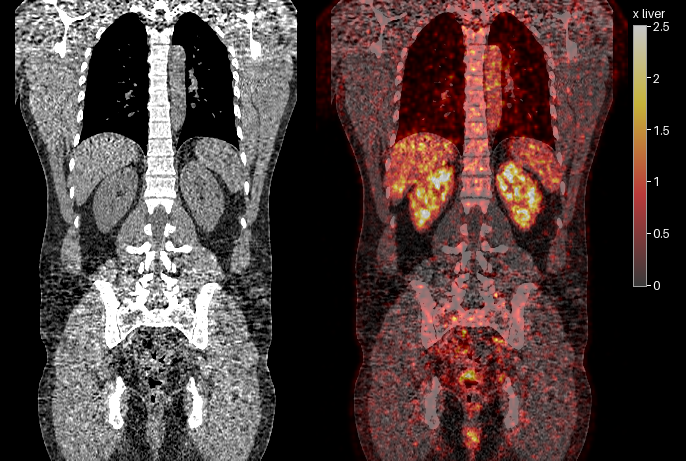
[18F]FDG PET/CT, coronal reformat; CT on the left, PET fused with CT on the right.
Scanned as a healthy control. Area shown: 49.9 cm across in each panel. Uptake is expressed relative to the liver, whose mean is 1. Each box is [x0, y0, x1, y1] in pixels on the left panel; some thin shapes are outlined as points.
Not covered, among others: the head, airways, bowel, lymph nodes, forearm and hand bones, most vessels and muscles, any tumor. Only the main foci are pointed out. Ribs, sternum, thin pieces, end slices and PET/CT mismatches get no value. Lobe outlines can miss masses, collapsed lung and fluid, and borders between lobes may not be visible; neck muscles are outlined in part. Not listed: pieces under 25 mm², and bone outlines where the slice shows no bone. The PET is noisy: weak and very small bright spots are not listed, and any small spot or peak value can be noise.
The plane lies in the back part of the trunk.
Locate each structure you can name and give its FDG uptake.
Right adrenal gland at [135, 158, 137, 163]. The left kidney is at [180, 162, 223, 232], mean uptake 1.6 times the liver's. Right kidney, [93, 168, 137, 233], mean uptake 1.6 times the liver's. Liver [73, 135, 137, 205]: here 1.0 times the whole liver's mean. The left lower lobe is at [177, 75, 237, 148] and [186, 75, 190, 88], mean uptake 0.4 times the liver's. Right lower lobe [79, 64, 148, 154]: mean uptake 0.4 times the liver's. Left upper lobe, [173, 15, 231, 96], mean uptake 0.3 times the liver's. The right upper lobe is at [87, 15, 146, 88], mean uptake 0.2 times the liver's. Spleen, [194, 139, 242, 192], mean uptake 0.9 times the liver's. Aorta, [168, 48, 185, 131], mean uptake 0.9 times the liver's. The left deep back muscles are at [168, 0, 176, 5] and [179, 274, 184, 279]. Right deep back muscles at [141, 0, 152, 6]. Left gluteus maximus [210, 345, 259, 460]: mean uptake 0.2 times the liver's. Right gluteus maximus [53, 342, 97, 460]: mean uptake 0.2 times the liver's. Left gluteus medius [210, 291, 243, 360]: mean uptake 0.2 times the liver's. Right gluteus medius [65, 287, 102, 360]: mean uptake 0.2 times the liver's. The left psoas is at [173, 200, 192, 233], mean uptake 0.1 times the liver's. The right psoas is at [118, 200, 144, 245], mean uptake 0.2 times the liver's. Left ilium [190, 282, 217, 349]: mean uptake 0.4 times the liver's. The left hip bone is at [186, 378, 201, 428], mean uptake 0.2 times the liver's. The right ilium is at [94, 281, 120, 347], mean uptake 0.5 times the liver's. Right hip bone, [108, 376, 125, 428], mean uptake 0.2 times the liver's. The sacrum is at [116, 299, 195, 340], mean uptake 0.5 times the liver's. Left scapula outline 248,10 252,10 253,13 251,22 252,39 257,41 260,47 259,53 254,59 250,52 250,32 247,23 236,15 238,12 245,13 and [266, 0, 274, 2]: mean uptake 0.2 times the liver's. The right scapula is at outline 43,0 56,0 55,5 57,8 63,10 69,16 87,15 76,19 68,25 65,32 65,50 62,58 55,52 55,42 63,39 64,26 56,7, mean uptake 0.3 times the liver's. Vertebrae (parts of 17 levels), [152, 0, 167, 11] and [139, 6, 154, 18] and [165, 6, 181, 18] and [149, 29, 168, 43] and [148, 45, 168, 59] and [149, 60, 166, 74] and [149, 76, 166, 90] and [148, 91, 168, 104] and [148, 105, 168, 120] and [148, 123, 170, 137] and [147, 139, 172, 156] and [146, 158, 174, 173] and [144, 177, 175, 197] and [145, 199, 171, 213] and [143, 224, 151, 235] and [164, 224, 174, 236] and outline 145,241 148,243 147,251 154,252 153,258 146,270 144,267 145,252 143,251 139,254 138,252 127,251 127,246 140,247 and [166, 241, 190, 251] and [159, 252, 170, 270] and [139, 262, 142, 273] and [171, 265, 175, 271] and [139, 272, 153, 287] and [160, 272, 175, 289] and outline 136,282 138,282 143,290 148,291 147,295 144,298 139,293 134,293 133,295 131,295 130,293 134,293 136,290 and [163, 285, 178, 298], mean uptake 0.8 times the liver's. Right ribs: [130, 4, 138, 11] and [146, 26, 149, 33] and [96, 28, 104, 37] and [85, 48, 90, 56] and [82, 63, 86, 69] and [79, 76, 84, 84] and [77, 91, 83, 100] and [77, 110, 81, 120] and [74, 135, 79, 145] and [69, 158, 73, 170] and [70, 187, 73, 197] and [74, 218, 76, 226]. Left ribs: [181, 4, 189, 11] and [214, 26, 222, 36] and [169, 26, 173, 33] and [229, 47, 234, 56] and [232, 60, 237, 68] and [232, 72, 237, 79] and [233, 86, 238, 97] and [235, 105, 239, 116] and [237, 126, 241, 139] and [241, 152, 245, 163] and [244, 181, 248, 192] and [241, 218, 245, 227].
Increased uptake in or close to the left kidney lies at [187, 164, 196, 182], [200, 209, 212, 220] and [208, 187, 218, 207]; brightest of these: peak above 2.5 times the liver's mean, the top of the scale. On PET there is increased uptake at [101, 190, 104, 197], [104, 209, 113, 219] and [112, 171, 133, 188], in or next to the right kidney (highest among them: peak above 2.5 times the liver's mean, the top of the scale).
Further areas of uptake in the abdomen or pelvis: [149, 373, 155, 377]; peak uptake 2.4 times the liver's mean.